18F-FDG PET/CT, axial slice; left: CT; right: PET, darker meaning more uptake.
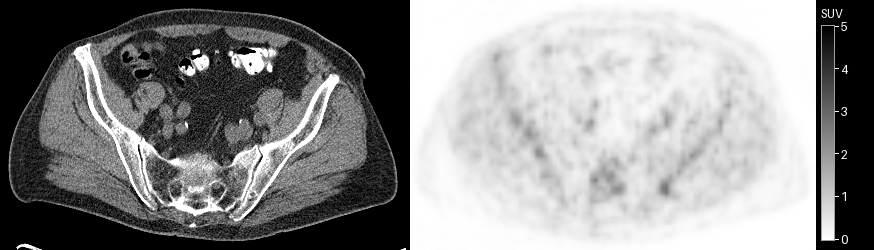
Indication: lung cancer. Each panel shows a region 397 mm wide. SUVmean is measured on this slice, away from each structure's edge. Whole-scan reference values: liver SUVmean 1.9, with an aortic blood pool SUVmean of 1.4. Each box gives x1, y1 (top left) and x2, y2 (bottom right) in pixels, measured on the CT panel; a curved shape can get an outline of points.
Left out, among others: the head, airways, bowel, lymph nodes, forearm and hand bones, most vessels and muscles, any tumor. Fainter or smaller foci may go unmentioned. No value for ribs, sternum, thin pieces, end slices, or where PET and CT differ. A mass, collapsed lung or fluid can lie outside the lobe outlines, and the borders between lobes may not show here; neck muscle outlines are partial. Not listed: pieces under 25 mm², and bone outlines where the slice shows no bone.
Pelvic level.
Outlined structures:
- Left iliac artery: x1=253 y1=113 x2=261 y2=124
- Right iliac artery: x1=178 y1=103 x2=189 y2=116
- Left iliac vein: x1=235 y1=123 x2=254 y2=138
- Right iliac vein: x1=159 y1=105 x2=172 y2=119
- Left deep back muscles: x1=204 y1=214 x2=223 y2=224
- Right deep back muscles: x1=162 y1=207 x2=187 y2=222; SUVmean 0.7
- Left gluteus maximus: outline 325,177 340,179 335,192 261,224 248,224 248,219 278,194 298,190; SUVmean 0.7
- Right gluteus maximus: x1=47 y1=156 x2=141 y2=215; SUVmean 0.5
- Left gluteus medius: outline 352,100 360,108 363,119 360,159 354,164 275,187 276,180 288,166 317,151 330,139 341,121 342,111; SUVmean 0.8
- Right gluteus medius: outline 61,74 69,79 69,101 73,113 88,133 117,154 121,163 117,172 77,153 54,149 42,138 42,116 48,93 51,83; SUVmean 0.9
- Left gluteus minimus: outline 335,88 346,91 351,101 338,116 334,132 317,149 296,156 296,151 321,127 328,97; SUVmean 0.7
- Right gluteus minimus: outline 71,66 77,66 80,71 84,101 109,134 110,142 94,133 74,107 68,78; SUVmean 0.8
- Left iliopsoas: x1=256 y1=76 x2=321 y2=139; SUVmean 0.7
- Right iliopsoas: x1=99 y1=68 x2=163 y2=127; SUVmean 0.6
- Left ilium: outline 330,74 335,74 338,81 327,97 317,132 287,157 255,206 240,219 235,219 261,161 259,148 265,143 283,139 295,129 308,103; SUVmean 1.3
- Right ilium: outline 87,43 107,105 140,137 138,155 146,202 134,190 113,137 88,105 84,70 73,53 78,46; SUVmean 1.4
- Sacrum: x1=141 y1=140 x2=260 y2=215; SUVmean 0.9